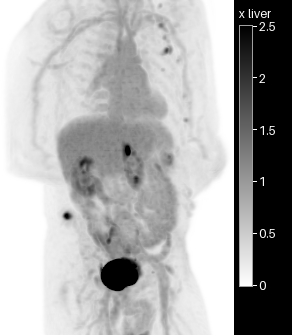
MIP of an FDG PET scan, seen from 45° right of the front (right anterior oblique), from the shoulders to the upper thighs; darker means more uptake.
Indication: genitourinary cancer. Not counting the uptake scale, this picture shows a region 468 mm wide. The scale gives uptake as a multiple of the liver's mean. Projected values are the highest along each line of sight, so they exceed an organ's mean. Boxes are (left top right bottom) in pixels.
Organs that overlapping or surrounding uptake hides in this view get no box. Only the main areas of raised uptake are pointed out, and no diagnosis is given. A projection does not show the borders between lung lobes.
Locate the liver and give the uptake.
At (55 111 161 189); projected value about 1.1 x the liver's mean.
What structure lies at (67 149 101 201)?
Right kidney, peak uptake 2.2 times the liver's mean.
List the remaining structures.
Urinary bladder: (99 257 142 292); peak above 2.5 times the liver's mean, the top of the scale
Left kidney: (117 135 149 193); peak above 2.5 times the liver's mean, the top of the scale
Heart: (102 70 169 121); peak uptake 1.1 times the liver's mean
A focus of increased uptake lies in the right buttock or hip region, at (63 212 70 219); peak above 2.5 times the liver's mean, the top of the scale.